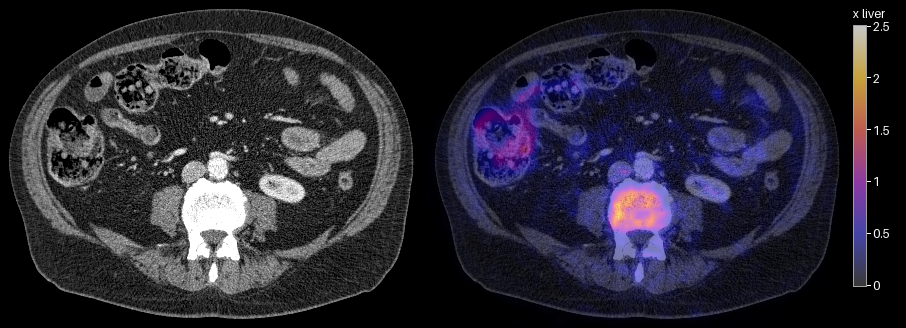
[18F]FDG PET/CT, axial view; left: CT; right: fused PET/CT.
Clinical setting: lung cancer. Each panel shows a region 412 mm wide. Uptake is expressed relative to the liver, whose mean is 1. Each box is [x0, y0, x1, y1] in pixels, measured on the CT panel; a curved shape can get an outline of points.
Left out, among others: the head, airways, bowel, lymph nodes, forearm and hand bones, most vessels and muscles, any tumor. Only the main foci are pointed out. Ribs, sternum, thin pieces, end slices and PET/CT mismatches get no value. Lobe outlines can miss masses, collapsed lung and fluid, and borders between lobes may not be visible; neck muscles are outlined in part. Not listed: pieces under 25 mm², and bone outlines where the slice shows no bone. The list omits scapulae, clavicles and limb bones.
Abdomen.
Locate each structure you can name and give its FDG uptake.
On this slice:
- Left kidney: [260, 174, 305, 203]; mean uptake 0.4 times the liver's
- Aorta: [207, 157, 226, 176]; mean uptake 0.4 times the liver's
- Inferior vena cava: [181, 161, 205, 181]; mean uptake 0.6 times the liver's
- Left deep back muscles: [221, 256, 280, 292]; mean uptake 0.2 times the liver's
- Right deep back muscles: [138, 254, 205, 289]; mean uptake 0.2 times the liver's
- Left psoas: [250, 194, 274, 233]; mean uptake 0.2 times the liver's
- Right psoas: [152, 187, 182, 232]; mean uptake 0.3 times the liver's
- Vertebrae (parts of two levels): [183, 179, 243, 260] and [224, 236, 239, 260] and [195, 244, 208, 257] and [217, 244, 229, 257] and [209, 264, 217, 281]; mean uptake 1.5 times the liver's